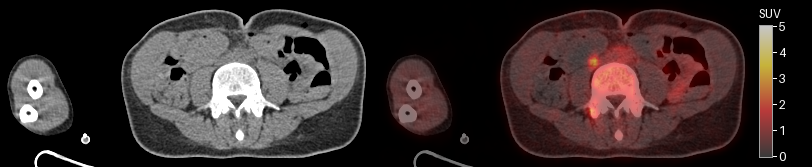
[18F]FDG PET/CT, transverse slice; left: CT; right: fused PET/CT.
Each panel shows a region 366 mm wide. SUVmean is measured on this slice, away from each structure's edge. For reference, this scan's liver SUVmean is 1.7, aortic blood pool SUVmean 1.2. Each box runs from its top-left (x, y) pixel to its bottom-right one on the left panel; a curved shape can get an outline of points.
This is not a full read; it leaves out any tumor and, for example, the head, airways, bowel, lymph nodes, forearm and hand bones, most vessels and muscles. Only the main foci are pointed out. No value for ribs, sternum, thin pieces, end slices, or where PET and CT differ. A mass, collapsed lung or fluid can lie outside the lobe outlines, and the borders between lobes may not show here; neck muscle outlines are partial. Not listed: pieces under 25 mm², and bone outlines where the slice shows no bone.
Abdomen.
On this slice:
Left deep back muscles: (246, 111) to (294, 146); SUVmean about 0.5
Right deep back muscles: (180, 116) to (236, 147); SUVmean about 0.6
Left psoas: (258, 62) to (286, 101); SUVmean about 0.5
Right psoas: (190, 68) to (211, 104); SUVmean about 0.5
Vertebrae (parts of two levels): (202, 63) to (278, 117) and (236, 132) to (241, 138); SUVmean about 1.8